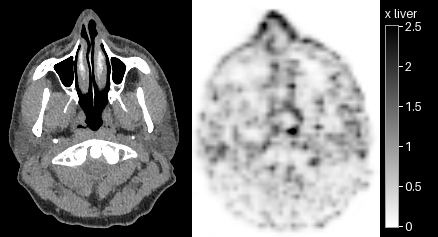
18F-FDG PET/CT, axial slice; left: CT; right: PET, darker meaning more uptake.
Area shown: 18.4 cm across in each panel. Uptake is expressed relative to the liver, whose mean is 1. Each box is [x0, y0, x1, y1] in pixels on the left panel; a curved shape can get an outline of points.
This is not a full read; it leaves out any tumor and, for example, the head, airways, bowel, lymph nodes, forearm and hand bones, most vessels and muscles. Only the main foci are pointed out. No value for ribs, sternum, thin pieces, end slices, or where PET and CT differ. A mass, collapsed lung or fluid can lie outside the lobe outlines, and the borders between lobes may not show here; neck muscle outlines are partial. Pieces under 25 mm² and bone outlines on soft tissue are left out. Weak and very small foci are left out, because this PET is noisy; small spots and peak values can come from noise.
Level of the upper cervical spine.
[{"structure": "cervical vertebrae (parts of two levels)", "location": "[53, 140, 136, 165] and [91, 146, 99, 157]", "uptake": "mean uptake 0.4 times the liver's"}]
A focus of increased uptake lies at the level of the upper neck, near the midline, next to the spine, at [94, 125, 106, 136]; peak above 2.5 times the liver's mean, the top of the scale. Focal uptake at the level of the upper neck, over 4 cm in front of the spine, at [62, 21, 76, 39]: peak above 2.5 times the liver's mean, the top of the scale. There is a focus of increased uptake at the level of the upper neck, over 4 cm in front of the spine, near the midline (peak above 2.5 times the liver's mean, the top of the scale), at [74, 11, 104, 40]. There is a focus of increased uptake at the level of the upper neck, over 4 cm in front of the spine, near the midline (peak uptake 2.2 times the liver's mean), at [96, 83, 102, 89]. A focus of increased uptake lies at the level of the upper neck, over 4 cm in front of the spine, at [110, 39, 119, 42]; peak uptake 2.1 times the liver's mean. A focus of increased uptake lies at the level of the upper neck, near the midline, in front of the spine, at [92, 102, 110, 121]; peak uptake 2.0 times the liver's mean.